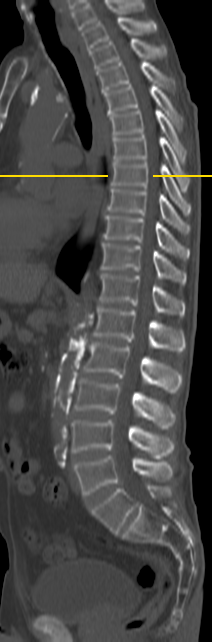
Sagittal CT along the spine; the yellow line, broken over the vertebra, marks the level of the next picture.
The slice is at T8.
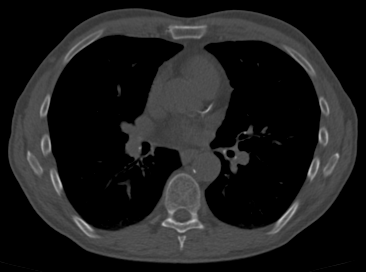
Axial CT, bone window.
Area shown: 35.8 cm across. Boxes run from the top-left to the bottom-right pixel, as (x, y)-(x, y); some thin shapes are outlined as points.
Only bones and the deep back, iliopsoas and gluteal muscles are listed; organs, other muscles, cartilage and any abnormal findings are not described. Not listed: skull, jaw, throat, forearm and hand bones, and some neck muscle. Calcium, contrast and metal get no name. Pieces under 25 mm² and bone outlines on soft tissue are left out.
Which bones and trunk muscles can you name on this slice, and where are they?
Anatomy:
Part of T7: (178, 236)-(185, 247)
T8 vertebra: (161, 174)-(203, 231)
Left 4th rib: (286, 48)-(314, 74)
Left 5th rib: (320, 97)-(328, 116)
Left 6th rib: (318, 128)-(327, 145)
Left 7th rib: (308, 159)-(319, 181)
Left 8th rib: (268, 202)-(297, 233)
Right 4th rib: (63, 31)-(100, 64)
Right 5th rib: (40, 95)-(50, 118)
Right 6th rib: (41, 135)-(50, 156)
Right 7th rib: (51, 169)-(62, 196)
Right 8th rib: (74, 217)-(99, 238)
Sternum: (169, 25)-(206, 38)
Left scapula: (323, 154)-(338, 175)
Right scapula: (27, 153)-(42, 175)
Left deep back muscles: (188, 232)-(236, 253)
Right deep back muscles: (129, 229)-(176, 251)